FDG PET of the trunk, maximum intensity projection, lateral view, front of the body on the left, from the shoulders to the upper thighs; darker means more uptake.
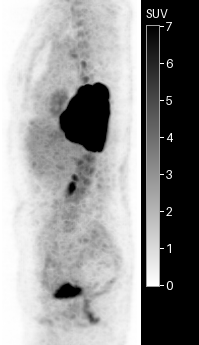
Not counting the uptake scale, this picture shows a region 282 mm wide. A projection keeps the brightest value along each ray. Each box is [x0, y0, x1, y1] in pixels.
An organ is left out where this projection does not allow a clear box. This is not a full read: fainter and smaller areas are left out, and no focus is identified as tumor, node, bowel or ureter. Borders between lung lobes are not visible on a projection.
Visible uptake, head to foot:
- Heart: [28, 73, 81, 125]; peak above SUV 7, the top of the scale
- Urinary bladder: [46, 278, 87, 300]; peak above SUV 7, the top of the scale
- Kidney region: [63, 145, 103, 210]; peak above SUV 7, the top of the scale
An area of increased uptake lies at the level of the chest, covering [58, 83, 111, 152]; peak above SUV 7, the top of the scale. Focal uptake at the level of the chest, at [80, 76, 89, 84]: peak SUV 4.7 in this picture.
Further areas of uptake project over the abdomen or pelvis at [86, 311, 97, 323]; peak SUV 5.5 in this picture.